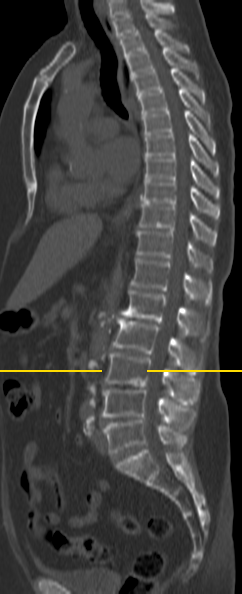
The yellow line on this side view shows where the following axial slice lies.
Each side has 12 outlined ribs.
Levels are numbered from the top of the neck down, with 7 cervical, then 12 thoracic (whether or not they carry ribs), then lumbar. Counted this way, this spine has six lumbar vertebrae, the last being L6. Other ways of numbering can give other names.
Level: L4.
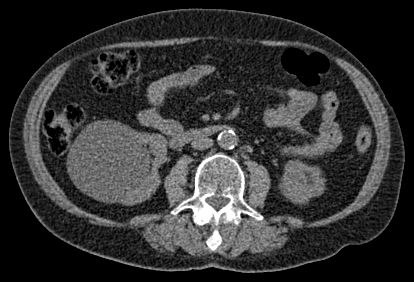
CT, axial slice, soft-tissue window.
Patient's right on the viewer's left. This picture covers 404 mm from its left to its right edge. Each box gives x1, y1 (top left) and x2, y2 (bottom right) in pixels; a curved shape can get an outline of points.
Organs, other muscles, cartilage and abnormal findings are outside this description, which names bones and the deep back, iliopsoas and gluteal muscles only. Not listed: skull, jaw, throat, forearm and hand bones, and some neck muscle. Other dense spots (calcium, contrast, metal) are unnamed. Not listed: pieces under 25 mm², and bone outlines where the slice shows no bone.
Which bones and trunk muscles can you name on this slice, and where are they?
On this slice:
- Part of L3: x1=206 y1=231 x2=220 y2=248 and x1=198 y1=212 x2=211 y2=224 and x1=224 y1=215 x2=231 y2=221
- L4 vertebra: x1=172 y1=154 x2=262 y2=224
- Left deep back muscles: x1=223 y1=220 x2=279 y2=254
- Right deep back muscles: x1=148 y1=215 x2=205 y2=253
- Left psoas: x1=248 y1=162 x2=268 y2=205
- Right psoas: x1=164 y1=158 x2=187 y2=201